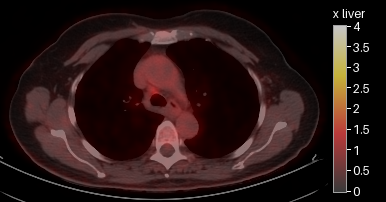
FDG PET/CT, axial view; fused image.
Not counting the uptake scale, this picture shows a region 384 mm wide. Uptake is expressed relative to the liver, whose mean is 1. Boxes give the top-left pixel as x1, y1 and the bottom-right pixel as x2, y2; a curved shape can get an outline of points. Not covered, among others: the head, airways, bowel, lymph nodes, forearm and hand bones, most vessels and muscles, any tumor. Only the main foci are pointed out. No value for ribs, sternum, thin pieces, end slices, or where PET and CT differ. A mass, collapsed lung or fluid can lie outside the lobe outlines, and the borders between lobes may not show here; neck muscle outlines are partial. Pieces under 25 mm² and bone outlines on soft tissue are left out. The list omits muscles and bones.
Thoracic level.
The left lower lobe is at x1=185 y1=121 x2=249 y2=157, mean uptake 0.2 times the liver's. Right lower lobe: x1=136 y1=117 x2=162 y2=155. Left upper lobe, x1=167 y1=39 x2=258 y2=132, mean uptake 0.2 times the liver's. Right upper lobe x1=75 y1=39 x2=161 y2=159: mean uptake 0.2 times the liver's. Aorta x1=144 y1=56 x2=178 y2=88 and x1=176 y1=112 x2=198 y2=138: mean uptake 0.7 times the liver's.